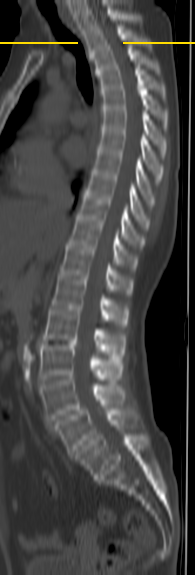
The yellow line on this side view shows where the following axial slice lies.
The line runs through the body of T2.
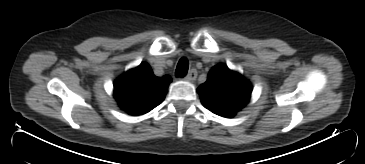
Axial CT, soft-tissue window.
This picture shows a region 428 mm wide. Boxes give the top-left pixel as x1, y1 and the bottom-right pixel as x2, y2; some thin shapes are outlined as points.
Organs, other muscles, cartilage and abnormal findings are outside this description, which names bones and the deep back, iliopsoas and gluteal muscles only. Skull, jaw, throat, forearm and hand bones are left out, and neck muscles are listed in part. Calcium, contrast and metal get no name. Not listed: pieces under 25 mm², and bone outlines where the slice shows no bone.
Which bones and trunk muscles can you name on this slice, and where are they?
T2 vertebra: x1=169 y1=82 x2=195 y2=100 and x1=178 y1=116 x2=182 y2=136. Part of T3 at x1=155 y1=104 x2=174 y2=119 and x1=195 y1=113 x2=205 y2=122 and x1=187 y1=106 x2=195 y2=112. Left 1st rib: x1=227 y1=62 x2=242 y2=73. Left 2nd rib: x1=251 y1=86 x2=260 y2=102. Left 3rd rib at outline 196,103 207,111 222,118 241,119 235,124 223,124 207,118. Right 1st rib at x1=126 y1=59 x2=140 y2=70. Right 2nd rib at x1=105 y1=81 x2=112 y2=95. Right 3rd rib at outline 167,99 166,104 153,116 136,122 122,120 113,113 115,111 128,116 141,116. The left clavicle is at x1=192 y1=32 x2=220 y2=52. Right clavicle: x1=148 y1=38 x2=173 y2=55. Left humerus: x1=301 y1=69 x2=327 y2=95. The left scapula is at outline 300,82 314,96 295,105 302,120 284,130 292,120 292,107 278,104 276,95 294,91. The right scapula is at outline 55,77 61,79 70,90 84,97 85,104 76,104 70,111 77,127 64,119 61,114 63,100 47,88 48,82. Left deep back muscles at x1=184 y1=118 x2=204 y2=133. The right deep back muscles are at x1=155 y1=116 x2=176 y2=132.